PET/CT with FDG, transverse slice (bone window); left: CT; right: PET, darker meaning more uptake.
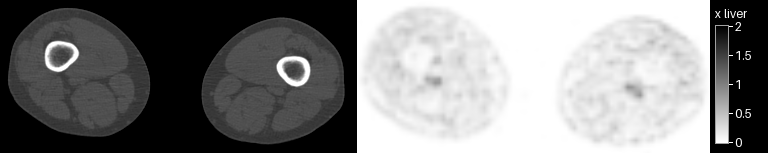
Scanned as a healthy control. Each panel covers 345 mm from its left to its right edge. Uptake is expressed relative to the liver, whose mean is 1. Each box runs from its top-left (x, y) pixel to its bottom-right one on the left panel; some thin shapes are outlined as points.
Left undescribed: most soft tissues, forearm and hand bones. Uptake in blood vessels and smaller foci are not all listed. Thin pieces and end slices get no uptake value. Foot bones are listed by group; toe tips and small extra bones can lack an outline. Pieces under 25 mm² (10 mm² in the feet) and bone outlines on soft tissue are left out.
The slice passes through the thighs.
Structures:
Left femur: (276, 55) to (310, 87); mean uptake 0.1 times the liver's
Right femur: (44, 40) to (79, 72); mean uptake 0.1 times the liver's